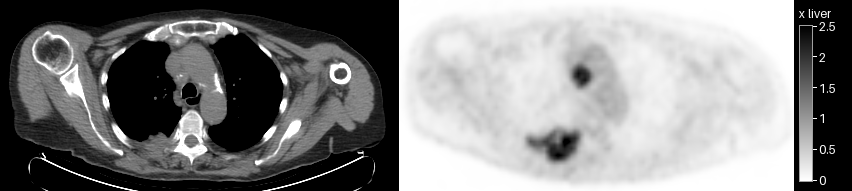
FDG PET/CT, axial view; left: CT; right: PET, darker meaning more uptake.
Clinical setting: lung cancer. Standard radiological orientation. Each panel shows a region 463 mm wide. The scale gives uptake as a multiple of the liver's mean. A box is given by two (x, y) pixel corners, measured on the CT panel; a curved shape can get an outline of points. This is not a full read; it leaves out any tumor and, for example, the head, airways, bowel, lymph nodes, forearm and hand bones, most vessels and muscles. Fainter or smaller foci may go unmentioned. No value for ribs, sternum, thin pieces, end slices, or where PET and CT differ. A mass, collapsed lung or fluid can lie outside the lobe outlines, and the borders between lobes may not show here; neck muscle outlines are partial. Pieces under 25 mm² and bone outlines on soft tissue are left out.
Chest.
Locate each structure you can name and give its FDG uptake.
[{"structure": "left lower lobe", "location": "(209, 127)-(257, 150)"}, {"structure": "right lower lobe", "location": "(168, 118)-(178, 127)"}, {"structure": "left upper lobe", "location": "(213, 35)-(282, 140)", "uptake": "mean uptake 0.2 times the liver's"}, {"structure": "right upper lobe", "location": "(108, 41)-(180, 135)", "uptake": "mean uptake 0.2 times the liver's"}, {"structure": "aorta", "location": "(183, 45)-(226, 125)", "uptake": "mean uptake 0.7 times the liver's"}, {"structure": "left deep back muscles", "location": "(195, 153)-(219, 168)", "uptake": "mean uptake 0.4 times the liver's"}, {"structure": "right deep back muscles", "location": "(160, 153)-(188, 168)", "uptake": "mean uptake 0.6 times the liver's"}, {"structure": "left humerus", "location": "(330, 63)-(350, 83)", "uptake": "mean uptake 0.2 times the liver's"}, {"structure": "right humerus", "location": "(32, 32)-(72, 74)", "uptake": "mean uptake 0.2 times the liver's"}, {"structure": "left scapula", "location": "outline (296, 119) (300, 121) (297, 130) (282, 141) (272, 156) (256, 163) (280, 141) (292, 121)"}, {"structure": "right scapula", "location": "outline (76, 64) (93, 124) (110, 145) (120, 149) (121, 153) (110, 148) (101, 139) (93, 129) (82, 100) (69, 94) (61, 81) (61, 75)", "uptake": "mean uptake 0.4 times the liver's"}, {"structure": "sternum", "location": "(170, 20)-(219, 36)"}, {"structure": "vertebrae (parts of two levels)", "location": "(180, 111)-(201, 124) and (173, 125)-(206, 161)"}, {"structure": "right ribs", "location": "(112, 48)-(124, 59) and (101, 71)-(106, 84) and (101, 91)-(108, 109) and (110, 120)-(128, 145) and (175, 130)-(178, 140)"}, {"structure": "left ribs", "location": "(259, 45)-(271, 57) and (281, 72)-(286, 84) and (279, 99)-(286, 112) and (263, 126)-(275, 141)"}]
Increased uptake in the chest, right of the midline, next to the spine and the right deep back muscles covers (130, 132)-(179, 160) (peak above 2.5 times the liver's mean, the top of the scale). There is a focus of increased uptake in the chest, near the midline, next to the aorta (peak uptake 2.4 times the liver's mean), at (173, 65)-(189, 86).